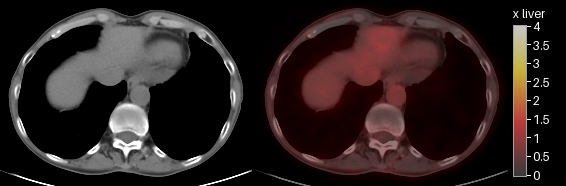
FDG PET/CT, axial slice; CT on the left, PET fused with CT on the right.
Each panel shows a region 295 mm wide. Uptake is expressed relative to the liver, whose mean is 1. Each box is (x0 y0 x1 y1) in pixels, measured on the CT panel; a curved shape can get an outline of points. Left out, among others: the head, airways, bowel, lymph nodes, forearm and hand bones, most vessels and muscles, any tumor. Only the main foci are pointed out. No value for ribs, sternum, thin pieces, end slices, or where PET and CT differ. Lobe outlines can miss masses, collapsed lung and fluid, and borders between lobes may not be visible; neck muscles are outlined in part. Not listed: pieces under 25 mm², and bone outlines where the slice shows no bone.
Level of the lung bases and upper abdomen.
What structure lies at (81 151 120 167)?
Right paraspinal muscles, about 0.3 x liver.
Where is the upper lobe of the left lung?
At (190 34 216 58).
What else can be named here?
Right ventricle: (150 42 172 58)
Heart muscle: (165 44 187 63)
Liver: (100 27 143 70) and (53 76 77 98)
Left ribs: (224 60 233 74) and (230 90 234 105) and (220 122 228 138) and (154 147 165 156) and (182 156 200 165)
Middle lobe of the right lung: (39 26 99 51)
Lower lobe of the right lung: (18 52 126 157); about 0.2 x liver
IVC: (99 69 122 85); about 0.8 x liver
Left paraspinal muscles: (130 153 172 170); about 0.3 x liver
Lower lobe of the left lung: (149 53 230 158); about 0.2 x liver
Aorta: (129 85 150 104); about 0.7 x liver
Right ribs: (23 52 33 64) and (15 84 20 97) and (17 118 25 135) and (87 144 99 153) and (46 154 66 162)
Vertebra: (109 118 147 135) and (113 139 146 155)